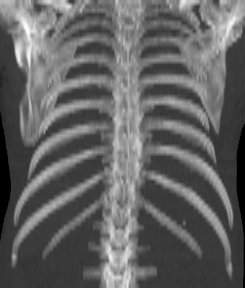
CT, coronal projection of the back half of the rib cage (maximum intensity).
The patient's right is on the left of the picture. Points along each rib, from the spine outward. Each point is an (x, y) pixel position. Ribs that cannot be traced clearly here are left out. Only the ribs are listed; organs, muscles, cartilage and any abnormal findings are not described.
Right 2nd rib: (58, 20)
Left 2nd rib: (157, 1) (179, 1) (198, 20)
Right 3rd rib: (78, 14) (57, 33)
Left 3rd rib: (157, 10) (178, 14) (199, 29)
Right 4th rib: (99, 21) (77, 25)
Left 4th rib: (156, 24) (178, 25)
Right 5th rib: (98, 37) (78, 40)
Left 5th rib: (156, 41) (176, 41)
Right 6th rib: (97, 58) (76, 60)
Left 6th rib: (155, 58) (176, 58)
Right 7th rib: (96, 78) (75, 81)
Left 7th rib: (154, 77) (175, 77) (195, 90)
Right 8th rib: (96, 104) (76, 106) (55, 114)
Left 8th rib: (155, 99) (176, 102) (197, 112)
Right 9th rib: (97, 127) (77, 131) (56, 141)
Left 9th rib: (156, 122) (177, 127) (197, 137)
Right 10th rib: (97, 151) (76, 159) (54, 170)
Left 10th rib: (156, 147) (176, 152) (196, 162)
Right 11th rib: (95, 180) (72, 193) (50, 206)
Left 11th rib: (154, 175) (173, 185) (192, 198)
Right 12th rib: (91, 209) (69, 226) (47, 249)
Left 12th rib: (149, 208) (169, 223) (189, 241)